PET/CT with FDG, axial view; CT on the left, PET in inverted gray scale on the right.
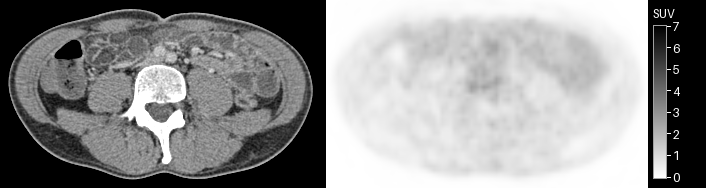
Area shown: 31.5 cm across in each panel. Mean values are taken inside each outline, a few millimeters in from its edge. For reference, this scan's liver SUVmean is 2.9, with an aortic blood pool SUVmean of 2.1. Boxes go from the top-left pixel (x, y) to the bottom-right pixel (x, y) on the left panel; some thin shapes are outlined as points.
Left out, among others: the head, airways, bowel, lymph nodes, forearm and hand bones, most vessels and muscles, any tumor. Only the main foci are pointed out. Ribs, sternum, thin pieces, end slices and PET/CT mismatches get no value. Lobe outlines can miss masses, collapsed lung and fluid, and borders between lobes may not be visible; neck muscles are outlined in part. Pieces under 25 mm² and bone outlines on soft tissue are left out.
Abdomen.
Structures:
Left common iliac artery: (166, 52) to (176, 62)
Right common iliac artery: (154, 46) to (164, 56)
Left deep back muscles: (171, 121) to (236, 170); SUVmean about 0.8
Right deep back muscles: (85, 124) to (158, 170); SUVmean about 0.7
Left psoas: (189, 69) to (230, 113); SUVmean about 0.8
Right psoas: (89, 72) to (130, 110); SUVmean about 0.8
Vertebra: (125, 64) to (185, 162); SUVmean about 1.7